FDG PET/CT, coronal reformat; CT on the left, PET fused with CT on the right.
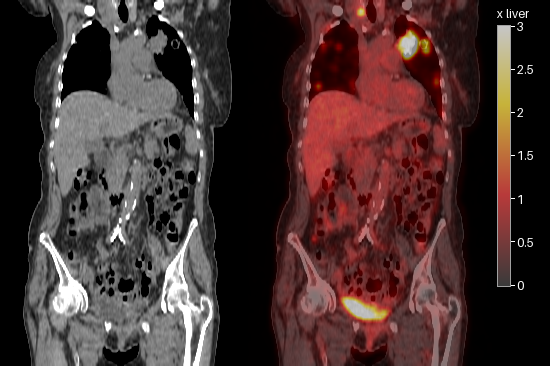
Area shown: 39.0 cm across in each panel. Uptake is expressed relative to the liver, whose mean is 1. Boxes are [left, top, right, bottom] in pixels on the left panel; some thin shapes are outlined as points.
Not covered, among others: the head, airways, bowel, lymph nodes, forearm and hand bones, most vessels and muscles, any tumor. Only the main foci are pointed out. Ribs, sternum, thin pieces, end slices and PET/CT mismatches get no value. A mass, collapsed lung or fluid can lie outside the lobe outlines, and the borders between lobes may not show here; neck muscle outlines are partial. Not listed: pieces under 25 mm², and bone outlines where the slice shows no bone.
The plane lies in the middle of the trunk.
[{"structure": "urinary bladder", "location": "[92, 300, 118, 318]", "uptake": "peak above 3 times the liver's mean, the top of the scale"}, {"structure": "gallbladder", "location": "[85, 141, 96, 152]"}, {"structure": "liver", "location": "[53, 91, 154, 196]", "uptake": "mean uptake on this slice 1.0 times the whole liver's mean"}, {"structure": "right middle lobe", "location": "[62, 69, 109, 96]", "uptake": "mean uptake 0.4 times the liver's"}, {"structure": "left upper lobe", "location": "[156, 44, 193, 115] and [147, 16, 179, 40]", "uptake": "mean uptake 0.5 times the liver's"}, {"structure": "right upper lobe", "location": "[64, 22, 110, 71]", "uptake": "mean uptake 0.4 times the liver's"}, {"structure": "pancreas", "location": "[109, 150, 126, 187] and [145, 138, 157, 159]", "uptake": "mean uptake 0.7 times the liver's"}, {"structure": "spleen", "location": "[185, 125, 197, 152]", "uptake": "mean uptake 0.7 times the liver's"}, {"structure": "stomach", "location": "[150, 116, 182, 137]", "uptake": "mean uptake 0.6 times the liver's"}, {"structure": "left thyroid lobe", "location": "[129, 3, 135, 21]"}, {"structure": "right thyroid lobe", "location": "[108, 3, 118, 21]", "uptake": "no mean, as the focus overlaps it"}, {"structure": "myocardium", "location": "outline 150,78 166,78 167,81 173,84 176,91 176,102 170,112 149,112 149,109 143,108 136,99 136,97 142,97 149,106 154,106 155,109 165,109 166,106 170,105 172,99 170,88 167,87 166,83 147,83"}, {"structure": "right atrium", "location": "[107, 75, 131, 102]", "uptake": "mean uptake 0.8 times the liver's"}, {"structure": "left ventricle", "location": "[136, 84, 171, 108]", "uptake": "mean uptake 0.9 times the liver's"}, {"structure": "right ventricle", "location": "[126, 97, 142, 108]"}, {"structure": "aorta", "location": "[118, 34, 143, 87] and outline 133,163 140,163 142,166 139,193 122,227 119,224 119,219 130,190 130,169", "uptake": "mean uptake 0.7 times the liver's"}, {"structure": "left common iliac artery", "location": "[119, 228, 129, 243]"}, {"structure": "left iliac artery", "location": "[154, 257, 157, 265]"}, {"structure": "right common iliac artery", "location": "[106, 228, 118, 243]"}, {"structure": "right iliac artery", "location": "[86, 269, 91, 274]"}, {"structure": "left iliac vein", "location": "[155, 263, 159, 274]"}, {"structure": "right external iliac vein", "location": "[83, 275, 88, 284]"}, {"structure": "portal and splenic vein", "location": "[117, 150, 121, 152]"}, {"structure": "pulmonary artery", "location": "[132, 50, 150, 71]", "uptake": "mean uptake 0.8 times the liver's"}, {"structure": "left gluteus medius", "location": "[190, 228, 209, 293]", "uptake": "mean uptake 0.3 times the liver's"}, {"structure": "right gluteus medius", "location": "[29, 253, 46, 299]", "uptake": "mean uptake 0.3 times the liver's"}, {"structure": "left gluteus minimus", "location": "outline 184,253 187,253 191,281 197,291 196,296 191,293 185,281 182,268"}, {"structure": "right gluteus minimus", "location": "[42, 250, 56, 299]"}, {"structure": "left iliopsoas", "location": "[149, 238, 181, 268]", "uptake": "mean uptake 0.3 times the liver's"}, {"structure": "right iliopsoas", "location": "[62, 257, 84, 281] and [54, 316, 65, 331]", "uptake": "mean uptake 0.4 times the liver's"}, {"structure": "left ilium and acetabulum", "location": "outline 193,219 196,219 197,224 191,231 189,240 184,247 181,263 187,290 176,290 175,293 170,293 168,299 173,307 173,312 170,312 169,309 163,312 161,300 166,272 185,243", "uptake": "mean uptake 0.4 times the liver's"}, {"structure": "left inferior pubic (ischiopubic) ramus", "location": "[141, 322, 148, 331]"}, {"structure": "right ilium and acetabulum", "location": "outline 43,231 50,238 52,246 55,247 70,277 85,291 87,297 87,309 85,312 82,312 81,303 72,293 60,293 59,272 52,253 40,240 40,235 43,234", "uptake": "mean uptake 0.5 times the liver's"}, {"structure": "right inferior pubic (ischiopubic) ramus", "location": "[105, 322, 110, 331]"}, {"structure": "left clavicle", "location": "[155, 0, 162, 8]"}, {"structure": "right clavicle", "location": "[85, 6, 94, 15]"}, {"structure": "left femur", "location": "[167, 288, 211, 365]", "uptake": "mean uptake 0.3 times the liver's"}, {"structure": "right femur", "location": "[53, 291, 79, 315]", "uptake": "mean uptake 0.3 times the liver's"}, {"structure": "right ribs", "location": "[83, 22, 91, 27] and [72, 38, 74, 43] and [63, 53, 66, 58] and [59, 66, 62, 74] and [59, 81, 61, 90] and [56, 97, 59, 105] and [56, 119, 58, 127] and [50, 141, 52, 146] and [51, 163, 53, 171]"}, {"structure": "left ribs", "location": "[159, 16, 168, 24] and [177, 31, 182, 37] and [187, 47, 190, 52] and [191, 59, 194, 68] and [192, 78, 195, 87] and [194, 94, 198, 102] and [194, 113, 197, 121] and [196, 131, 199, 137] and [200, 150, 202, 155] and [198, 172, 200, 177]"}]
On PET there is increased uptake at [95, 297, 137, 318], in or next to the urinary bladder (peak above 3 times the liver's mean, the top of the scale).
A focus of increased uptake lies in the left lung field, in or next to the left upper lobe, at [149, 28, 181, 58]; peak above 3 times the liver's mean, the top of the scale. Focal uptake in the right thyroid lobe, at [109, 6, 116, 15]: peak uptake 2.7 times the liver's mean.